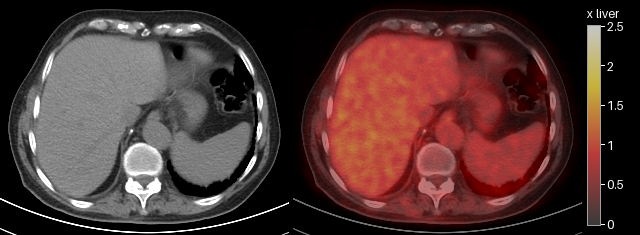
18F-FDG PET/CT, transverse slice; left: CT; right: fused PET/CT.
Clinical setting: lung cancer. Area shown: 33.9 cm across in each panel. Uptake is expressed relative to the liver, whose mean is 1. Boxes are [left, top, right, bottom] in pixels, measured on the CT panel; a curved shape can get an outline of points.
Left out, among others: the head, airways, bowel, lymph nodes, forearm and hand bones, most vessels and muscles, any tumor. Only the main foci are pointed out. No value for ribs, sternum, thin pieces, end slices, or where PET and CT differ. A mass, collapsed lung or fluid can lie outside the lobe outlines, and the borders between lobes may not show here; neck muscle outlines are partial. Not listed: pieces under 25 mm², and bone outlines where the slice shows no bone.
Lower chest and upper abdomen.
Liver, [36, 35, 162, 196], mean uptake on this slice 1.0 times the whole liver's mean. Left lower lobe at outline 253,146 253,153 240,175 216,194 183,194 174,184 167,167 170,162 178,176 195,185 207,186 230,178. The left upper lobe is at [235, 59, 252, 84]. The spleen is at [173, 122, 249, 182], mean uptake 0.8 times the liver's. Stomach: [186, 96, 206, 125]. The aorta is at [142, 121, 171, 148], mean uptake 0.8 times the liver's. Inferior vena cava: [122, 106, 140, 125]. Left deep back muscles, [148, 195, 192, 213], mean uptake 0.5 times the liver's. Right deep back muscles [99, 195, 139, 214]: mean uptake 0.5 times the liver's. Vertebrae (parts of two levels) at [125, 144, 158, 163] and [126, 179, 140, 187] and [148, 179, 159, 186] and outline 126,186 133,187 139,191 146,191 151,187 159,186 159,190 150,194 142,206 139,198 135,194 127,191. The right ribs are at [43, 56, 51, 78] and [34, 98, 38, 116] and [30, 133, 34, 151] and [37, 169, 53, 190] and [71, 200, 91, 207]. Left ribs at [241, 53, 253, 74] and [257, 93, 261, 109] and [256, 123, 261, 139] and [241, 156, 255, 179] and [194, 195, 221, 204].